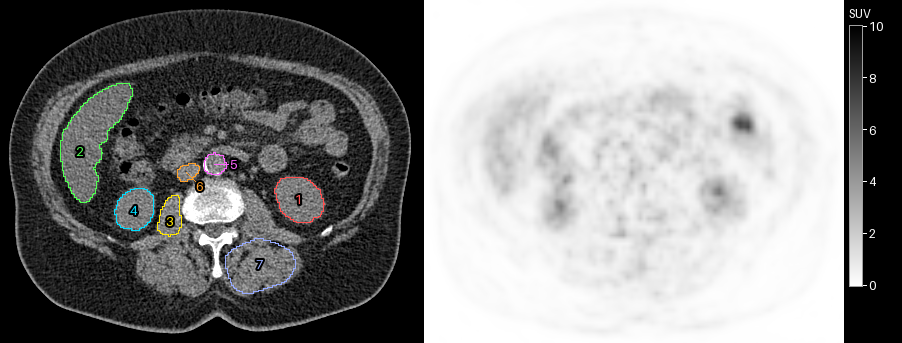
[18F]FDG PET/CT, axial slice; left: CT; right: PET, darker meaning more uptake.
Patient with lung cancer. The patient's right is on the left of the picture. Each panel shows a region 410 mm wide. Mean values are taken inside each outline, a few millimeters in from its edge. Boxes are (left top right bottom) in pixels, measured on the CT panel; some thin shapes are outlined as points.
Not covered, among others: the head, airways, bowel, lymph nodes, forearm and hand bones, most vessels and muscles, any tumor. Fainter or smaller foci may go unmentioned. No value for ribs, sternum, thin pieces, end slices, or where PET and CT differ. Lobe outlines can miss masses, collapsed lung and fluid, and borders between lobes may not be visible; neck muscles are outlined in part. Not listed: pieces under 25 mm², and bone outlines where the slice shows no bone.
The slice passes through the abdomen.
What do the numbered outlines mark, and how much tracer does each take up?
1: left kidney, SUVmean 2.6
2: liver, SUVmean 1.8
3: right psoas, SUVmean 0.8
4: right kidney, SUVmean 2.8
5: aorta, SUVmean 1.8
6: inferior vena cava, SUVmean 1.2
7: left deep back muscles, SUVmean 0.7
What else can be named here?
Pancreas: (176 134 210 153); SUVmean 1.3
Right deep back muscles: (140 246 210 293); SUVmean 0.8
Left psoas: (247 192 272 228); SUVmean 0.9
Vertebra: (182 189 243 224) and outline 222,234 229,234 230,242 219,248 218,265 221,274 214,276 213,248 210,244 199,242 202,235 216,238
On PET there is increased uptake at (290 186 299 195), in or next to the left kidney (peak SUV 5.2 in this picture). On PET there is increased uptake at (132 201 139 212), in or next to the right kidney (peak SUV 4.9 in this picture).
There is also increased uptake at (308 114 328 132) (peak SUV 7.1 in this picture), outside the named organs.